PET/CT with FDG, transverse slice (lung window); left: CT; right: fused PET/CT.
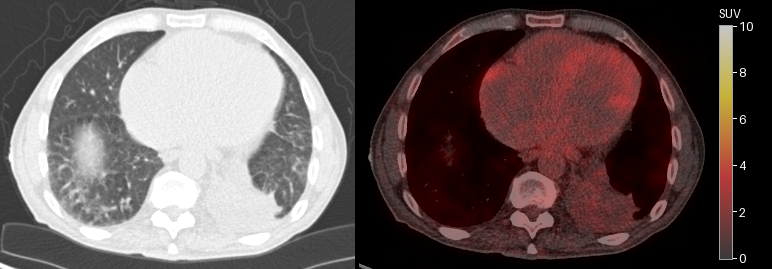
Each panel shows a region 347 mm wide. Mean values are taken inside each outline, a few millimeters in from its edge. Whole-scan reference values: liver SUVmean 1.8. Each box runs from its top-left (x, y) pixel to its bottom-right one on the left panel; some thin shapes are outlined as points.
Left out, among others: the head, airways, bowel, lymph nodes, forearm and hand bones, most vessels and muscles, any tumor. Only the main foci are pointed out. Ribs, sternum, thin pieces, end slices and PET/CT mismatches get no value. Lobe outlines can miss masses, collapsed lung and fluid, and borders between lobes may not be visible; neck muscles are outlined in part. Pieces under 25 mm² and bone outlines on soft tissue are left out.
Thoracic level.
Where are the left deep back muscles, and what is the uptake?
At (180, 232) to (225, 251); SUVmean 0.7.
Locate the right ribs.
At (84, 30) to (107, 51) and (49, 75) to (62, 98) and (39, 115) to (48, 138) and (39, 153) to (46, 175) and (44, 192) to (62, 217) and (81, 229) to (109, 238).
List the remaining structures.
Left lower lobe: (215, 141) to (311, 229); SUVmean 0.8, below the liver
Right middle lobe: (49, 30) to (165, 127); SUVmean 0.6, well below the liver
Left ventricle: (193, 59) to (269, 140); SUVmean 1.6, similar to the liver
Right lower lobe: (47, 115) to (163, 226); SUVmean 0.8, below the liver
Sternum: (166, 14) to (204, 26)
Right ventricle: (156, 30) to (245, 98); SUVmean 1.7, similar to the liver
Right deep back muscles: (123, 229) to (168, 248); SUVmean 0.9
Myocardium: outline (244, 48) (263, 53) (276, 65) (280, 94) (262, 131) (246, 143) (229, 146) (223, 141) (245, 132) (269, 97) (270, 81) (266, 68) (254, 58) (244, 58) (196, 98) (192, 107) (190, 96) (216, 62); SUVmean 2.1, above the liver
Aorta: (178, 153) to (206, 178); SUVmean 1.6, similar to the liver
Right atrium: (121, 62) to (186, 143); SUVmean 1.6, similar to the liver
Vertebrae (parts of three levels): (152, 175) to (195, 208) and (154, 212) to (166, 217) and (180, 213) to (191, 218) and (152, 216) to (192, 237) and (169, 244) to (175, 252); SUVmean 1.3
Left upper lobe: (261, 45) to (311, 151); SUVmean 0.7, well below the liver
Left atrium: (176, 118) to (220, 149); SUVmean 2.0, similar to the liver
Left ribs: (258, 32) to (280, 54) and (301, 79) to (314, 109) and (313, 127) to (322, 149) and (309, 161) to (317, 183) and (290, 201) to (306, 221) and (240, 233) to (268, 244)